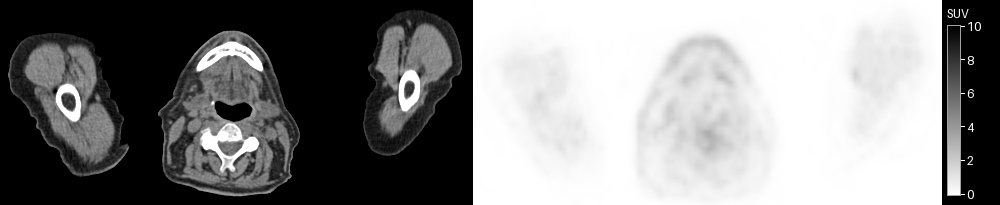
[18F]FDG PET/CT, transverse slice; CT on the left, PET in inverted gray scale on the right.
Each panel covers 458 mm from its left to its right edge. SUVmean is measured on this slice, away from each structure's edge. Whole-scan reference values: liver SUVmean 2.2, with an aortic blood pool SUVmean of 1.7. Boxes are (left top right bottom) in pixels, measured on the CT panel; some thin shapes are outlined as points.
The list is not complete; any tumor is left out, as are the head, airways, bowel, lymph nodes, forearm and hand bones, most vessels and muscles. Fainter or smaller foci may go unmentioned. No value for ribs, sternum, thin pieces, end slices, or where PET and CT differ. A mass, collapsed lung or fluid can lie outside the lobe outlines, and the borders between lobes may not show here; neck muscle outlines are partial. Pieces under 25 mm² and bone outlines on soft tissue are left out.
Level of the middle cervical spine.
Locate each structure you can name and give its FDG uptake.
| Structure | Location | Uptake |
|---|---|---|
| left humerus | (399 69 419 111) | SUVmean 0.9 |
| right humerus | (56 83 80 121) | SUVmean 1.1 |
| cervical vertebrae (parts of two levels) | outline 226,124 236,125 241,139 219,139 216,142 225,156 236,154 245,140 257,142 253,150 240,153 231,162 233,170 227,167 220,170 222,160 219,154 202,146 203,130 208,128 214,137 and (248 137 256 141) | SUVmean 2.3 |